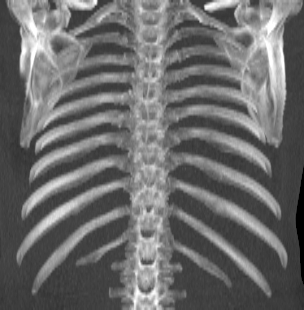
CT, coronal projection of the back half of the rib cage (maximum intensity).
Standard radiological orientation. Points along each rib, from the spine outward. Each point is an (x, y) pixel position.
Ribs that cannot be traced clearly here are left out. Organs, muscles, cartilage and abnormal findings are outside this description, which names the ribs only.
Right 1st rib: (122, 6) (101, 11)
Left 1st rib: (181, 6) (202, 12)
Right 2nd rib: (122, 19) (102, 22) (80, 29)
Left 2nd rib: (180, 17)
Right 3rd rib: (121, 39) (101, 39)
Left 3rd rib: (180, 34) (201, 31)
Right 4th rib: (122, 59) (101, 60) (81, 67)
Left 4th rib: (180, 54) (201, 50) (221, 55)
Right 5th rib: (121, 77) (100, 78) (79, 85)
Left 5th rib: (180, 74) (201, 69) (221, 72)
Right 6th rib: (119, 97) (98, 99) (77, 106)
Left 6th rib: (178, 95) (199, 90) (220, 93)
Right 7th rib: (118, 117) (98, 119) (77, 126)
Left 7th rib: (177, 112) (198, 110) (218, 114)
Right 8th rib: (119, 137) (98, 140) (77, 150)
Left 8th rib: (177, 137) (198, 132) (219, 140)
Right 9th rib: (120, 162) (99, 165) (78, 176)
Left 9th rib: (178, 158) (199, 161) (220, 172)
Right 10th rib: (120, 182) (99, 191) (78, 202)
Left 10th rib: (178, 184) (199, 193) (220, 205)
Right 11th rib: (120, 211) (99, 220) (77, 235)
Left 11th rib: (178, 212) (199, 225) (219, 241)
Right 12th rib: (119, 240) (98, 253) (77, 262)
Left 12th rib: (177, 246) (198, 258) (218, 271)